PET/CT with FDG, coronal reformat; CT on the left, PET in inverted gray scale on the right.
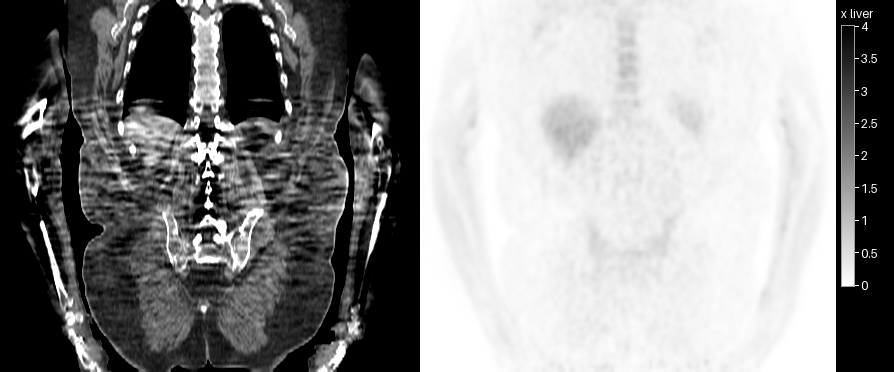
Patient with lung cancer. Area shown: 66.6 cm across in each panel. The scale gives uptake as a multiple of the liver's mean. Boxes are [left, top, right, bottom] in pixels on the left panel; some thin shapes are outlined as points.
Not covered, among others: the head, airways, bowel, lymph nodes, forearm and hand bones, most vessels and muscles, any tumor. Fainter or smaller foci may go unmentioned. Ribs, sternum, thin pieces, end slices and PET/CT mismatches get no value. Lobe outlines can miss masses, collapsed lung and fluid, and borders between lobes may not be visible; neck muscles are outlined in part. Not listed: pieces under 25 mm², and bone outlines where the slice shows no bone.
The plane lies in the back part of the trunk.
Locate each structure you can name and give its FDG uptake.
Liver, [126, 106, 177, 165], here 1.0 times the whole liver's mean. The left lower lobe is at [222, 6, 283, 121], mean uptake 0.2 times the liver's. The right lower lobe is at [124, 13, 190, 124], mean uptake 0.2 times the liver's. The right upper lobe is at [144, 0, 181, 33], mean uptake 0.3 times the liver's. Spleen: [254, 119, 277, 133]. Left deep back muscles, [218, 150, 248, 212], mean uptake 0.3 times the liver's. Right deep back muscles [169, 163, 197, 230]: mean uptake 0.2 times the liver's. Left gluteus maximus [217, 241, 289, 352]: mean uptake 0.2 times the liver's. Right gluteus maximus, [128, 238, 191, 349], mean uptake 0.2 times the liver's. Left gluteus medius, [252, 216, 277, 252], mean uptake 0.2 times the liver's. Right gluteus medius, [150, 216, 165, 243], mean uptake 0.2 times the liver's. Left ilium, [234, 209, 263, 268], mean uptake 0.5 times the liver's. The right ilium is at [162, 213, 181, 262], mean uptake 0.6 times the liver's. Sacrum and coccyx [175, 231, 234, 268] and [201, 303, 207, 312]: mean uptake 0.5 times the liver's. Right humerus: [36, 100, 47, 118]. Left scapula at outline 271,0 276,0 277,5 281,6 283,12 286,13 285,18 288,19 286,24 292,31 294,31 295,40 292,40 292,38 288,37 288,34 285,33 284,16 279,8 272,5. Right scapula: outline 128,0 136,0 136,2 131,2 130,5 126,6 124,27 122,27 119,33 116,34 116,37 113,37 112,28 114,25 120,25 123,21 124,9. The vertebrae (parts of 13 levels) are at [192, 0, 201, 8] and [207, 0, 223, 8] and [195, 16, 214, 33] and [195, 34, 216, 49] and [194, 47, 217, 62] and [195, 63, 218, 77] and [194, 78, 219, 96] and [194, 97, 218, 112] and [193, 116, 199, 127] and [214, 116, 220, 127] and [185, 134, 229, 162] and [191, 153, 196, 162] and [218, 153, 223, 162] and [202, 163, 213, 177] and [220, 175, 223, 177] and [205, 181, 211, 193] and [204, 197, 212, 208] and [200, 216, 221, 230], mean uptake 0.8 times the liver's. Right ribs at [177, 0, 187, 5] and [138, 6, 147, 18] and [190, 13, 196, 24] and [132, 22, 140, 33] and [128, 41, 135, 52] and [124, 63, 129, 77] and [116, 91, 122, 102] and [185, 119, 191, 127] and [118, 122, 122, 133] and [130, 144, 134, 152]. Left ribs: [227, 0, 261, 8] and [214, 13, 220, 21] and [263, 16, 272, 27] and [214, 28, 219, 40] and [272, 34, 278, 46] and [276, 53, 281, 65] and [281, 75, 286, 87] and [220, 97, 222, 105] and [286, 100, 290, 115] and [222, 122, 232, 130] and [276, 131, 281, 143].